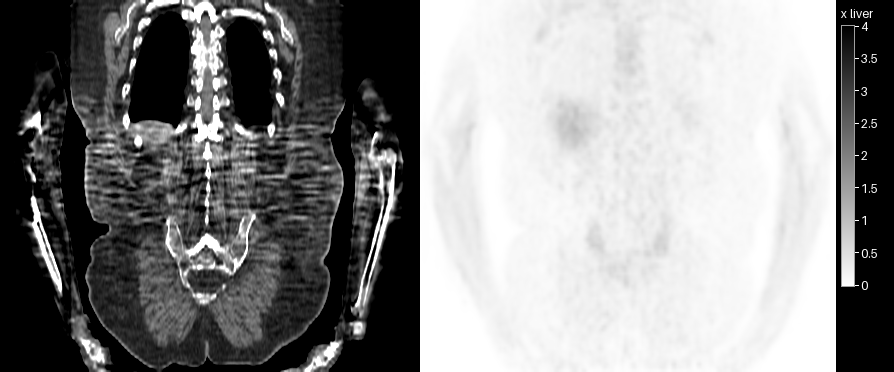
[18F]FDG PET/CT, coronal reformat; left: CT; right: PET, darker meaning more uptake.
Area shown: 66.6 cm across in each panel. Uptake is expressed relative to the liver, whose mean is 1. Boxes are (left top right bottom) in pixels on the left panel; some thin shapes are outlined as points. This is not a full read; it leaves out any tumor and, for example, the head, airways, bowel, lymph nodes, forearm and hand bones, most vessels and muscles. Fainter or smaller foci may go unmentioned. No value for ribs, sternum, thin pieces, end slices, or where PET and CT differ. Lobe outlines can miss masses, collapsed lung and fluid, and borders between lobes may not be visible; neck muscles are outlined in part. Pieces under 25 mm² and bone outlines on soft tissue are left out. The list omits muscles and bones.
The plane lies in the back part of the trunk.
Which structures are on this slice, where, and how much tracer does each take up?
Outlined structures:
- Liver: (139 122 166 143)
- Left lower lobe: (228 22 270 121); mean uptake 0.2 times the liver's
- Right lower lobe: (129 16 188 124); mean uptake 0.3 times the liver's
- Right upper lobe: (155 16 166 24)